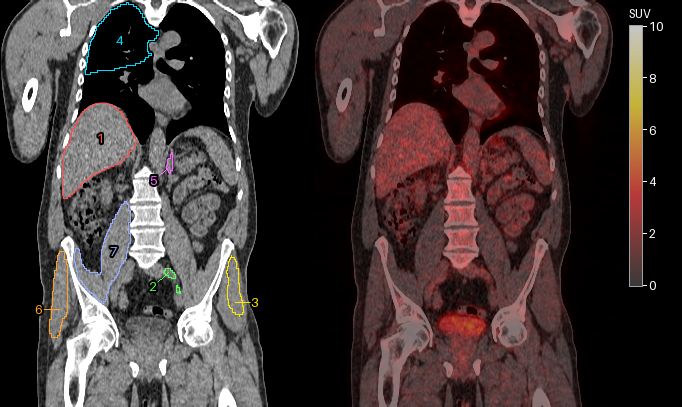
18F-FDG PET/CT, coronal view; CT on the left, PET fused with CT on the right.
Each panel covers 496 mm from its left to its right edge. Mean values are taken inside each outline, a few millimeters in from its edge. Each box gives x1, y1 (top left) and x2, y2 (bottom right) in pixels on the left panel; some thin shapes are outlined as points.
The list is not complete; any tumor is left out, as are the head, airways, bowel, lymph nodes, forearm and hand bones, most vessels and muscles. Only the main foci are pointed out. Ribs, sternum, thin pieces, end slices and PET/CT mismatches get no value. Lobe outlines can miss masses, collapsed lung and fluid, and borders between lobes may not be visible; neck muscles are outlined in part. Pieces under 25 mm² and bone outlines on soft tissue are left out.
The plane lies in the middle of the trunk.
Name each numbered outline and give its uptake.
1: liver, SUVmean 2.0
2: left iliac artery
3: left gluteus medius, SUVmean 0.9
4: right upper lobe, SUVmean 0.3
5: left adrenal gland
6: right gluteus medius, SUVmean 0.7
7: right iliopsoas, SUVmean 0.7
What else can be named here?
Right adrenal gland: x1=126 y1=150 x2=134 y2=164
Urinary bladder: x1=126 y1=315 x2=169 y2=333; peak SUV 5.2 in this picture
Right kidney: x1=101 y1=180 x2=111 y2=207
Left lower lobe: x1=166 y1=105 x2=229 y2=142; SUVmean 0.4
Right lower lobe: outline 149,56 151,56 150,68 152,76 147,82 136,84 137,97 142,99 153,113 152,127 142,142 140,142 131,127 127,111 116,104 111,102 92,102 79,112 84,92 98,84 109,83 112,80 112,71 115,69 135,66 144,62; SUVmean 0.5
Right middle lobe: x1=82 y1=71 x2=111 y2=93; SUVmean 0.3
Left upper lobe: x1=159 y1=4 x2=224 y2=108; SUVmean 0.4
Pancreas: x1=176 y1=158 x2=198 y2=173; SUVmean 1.8
Spleen: outline 194,128 210,129 224,141 233,159 236,176 236,181 233,185 223,179 220,169 206,151 206,144 198,136 184,136 186,131; SUVmean 1.5
Left atrium: x1=143 y1=81 x2=181 y2=110; SUVmean 1.4
Aorta: x1=149 y1=128 x2=165 y2=166 and x1=159 y1=32 x2=179 y2=50; SUVmean 1.6
Right iliac artery: x1=123 y1=276 x2=130 y2=280
Left iliac vein: x1=146 y1=263 x2=163 y2=277; SUVmean 1.5
Left external iliac vein: x1=173 y1=293 x2=182 y2=305; SUVmean 1.1
Right iliac vein: outline 127,261 132,261 133,263 130,275 120,281 116,299 112,301 110,299 110,291 117,282 121,268; SUVmean 1.3
Pulmonary artery: x1=170 y1=60 x2=181 y2=68; SUVmean 1.4
Left gluteus minimus: x1=215 y1=272 x2=231 y2=323; SUVmean 0.8
Right gluteus minimus: x1=65 y1=279 x2=79 y2=331; SUVmean 0.6
Left iliopsoas: outline 162,193 172,215 177,219 188,240 196,272 203,269 215,246 217,244 219,246 219,263 217,264 216,273 199,301 194,305 184,305 181,283 168,256 164,241 165,221 161,215 161,208 164,203 and x1=206 y1=332 x2=224 y2=365; SUVmean 0.8
Left ilium and acetabulum: outline 225,238 230,240 233,248 230,249 222,268 217,288 210,298 210,318 195,320 190,323 186,329 182,330 180,340 178,337 179,317 185,309 199,304 211,286 220,263 220,249; SUVmean 1.2
Left pubic bone: x1=159 y1=358 x2=166 y2=374
Right ilium and acetabulum: outline 65,236 70,236 73,242 72,262 76,278 87,292 107,309 114,321 117,330 116,346 112,342 112,336 104,327 86,325 82,320 79,296 68,265 65,249 61,245; SUVmean 1.1
Right inferior pubic (ischiopubic) ramus: x1=129 y1=362 x2=137 y2=376
Left femur: x1=184 y1=321 x2=211 y2=346 and x1=218 y1=388 x2=235 y2=406; SUVmean 0.6
Right femur: x1=64 y1=323 x2=114 y2=406; SUVmean 0.7
Left humerus: x1=253 y1=8 x2=286 y2=57; SUVmean 0.6
Right humerus: x1=22 y1=77 x2=37 y2=112; SUVmean 0.7
Left scapula: outline 213,0 217,0 222,6 232,9 238,15 250,15 257,9 258,14 252,23 252,33 255,36 255,40 247,37 241,21 235,14 221,7 and x1=254 y1=0 x2=273 y2=7; SUVmean 1.2
Right scapula: outline 63,0 67,0 71,6 74,4 76,6 78,2 95,1 86,7 80,5 71,11 69,15 69,35 61,37 60,30 61,28 66,28 68,23 67,8; SUVmean 0.9
Vertebrae (parts of 7 levels): outline 133,0 149,0 149,5 152,9 158,9 162,3 161,0 175,1 165,6 164,16 161,20 158,16 146,18 145,4 and x1=148 y1=21 x2=160 y2=25 and x1=134 y1=167 x2=154 y2=175 and x1=131 y1=180 x2=159 y2=202 and x1=131 y1=204 x2=163 y2=226 and x1=132 y1=229 x2=163 y2=250 and x1=129 y1=253 x2=162 y2=267; SUVmean 2.4
Right ribs: x1=115 y1=0 x2=121 y2=3 and x1=89 y1=26 x2=95 y2=37 and x1=82 y1=43 x2=87 y2=55 and x1=80 y1=58 x2=84 y2=70 and x1=77 y1=75 x2=83 y2=83 and x1=76 y1=90 x2=81 y2=100 and x1=72 y1=109 x2=76 y2=121 and x1=63 y1=135 x2=67 y2=145 and x1=57 y1=165 x2=59 y2=177
Left ribs: outline 177,0 191,0 193,4 196,4 200,8 205,9 206,12 210,15 213,22 211,22 199,8 194,7 189,3 181,3 and x1=222 y1=34 x2=226 y2=44 and x1=225 y1=51 x2=230 y2=63 and x1=226 y1=68 x2=230 y2=80 and x1=225 y1=86 x2=228 y2=97 and x1=223 y1=103 x2=228 y2=117 and x1=229 y1=126 x2=235 y2=142 and x1=237 y1=158 x2=239 y2=170 and x1=237 y1=189 x2=241 y2=198
On PET there is increased uptake at x1=137 y1=319 x2=161 y2=331 and x1=160 y1=328 x2=166 y2=331, in or next to the urinary bladder (brightest of these: peak SUV 5.2 in this picture).